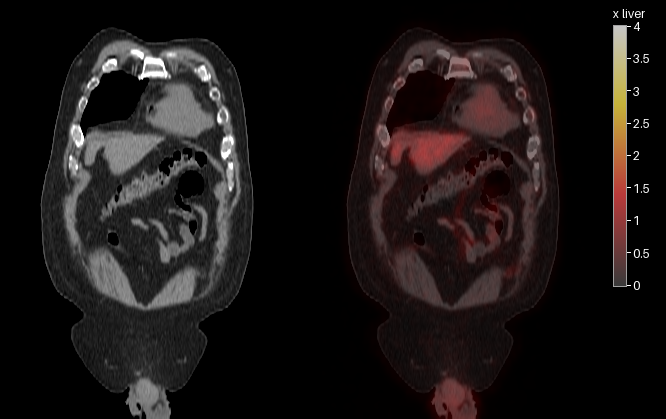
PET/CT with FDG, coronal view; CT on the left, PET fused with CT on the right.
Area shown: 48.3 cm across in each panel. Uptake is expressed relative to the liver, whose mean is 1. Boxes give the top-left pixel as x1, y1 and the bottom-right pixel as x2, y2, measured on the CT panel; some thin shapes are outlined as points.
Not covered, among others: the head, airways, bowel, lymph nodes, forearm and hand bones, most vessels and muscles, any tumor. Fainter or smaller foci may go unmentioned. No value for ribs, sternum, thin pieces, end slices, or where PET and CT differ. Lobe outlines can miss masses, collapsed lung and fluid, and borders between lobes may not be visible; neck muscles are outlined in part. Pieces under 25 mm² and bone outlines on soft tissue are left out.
The plane lies in the front part of the trunk.
The liver is at x1=84 y1=134 x2=163 y2=174, here 0.9 times the whole liver's mean. The right middle lobe is at x1=80 y1=81 x2=142 y2=133, mean uptake 0.1 times the liver's. The right upper lobe is at x1=101 y1=72 x2=147 y2=87. Myocardium at x1=201 y1=116 x2=211 y2=127. Right ventricle x1=151 y1=84 x2=202 y2=137: mean uptake 0.5 times the liver's. The sternum is at x1=143 y1=56 x2=166 y2=77. Right ribs at x1=88 y1=78 x2=95 y2=87 and x1=79 y1=100 x2=86 y2=108 and x1=72 y1=125 x2=74 y2=133. Left ribs: x1=207 y1=72 x2=210 y2=77 and x1=210 y1=88 x2=219 y2=99 and x1=218 y1=109 x2=227 y2=121.